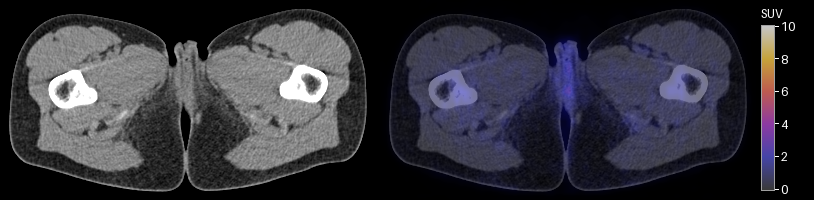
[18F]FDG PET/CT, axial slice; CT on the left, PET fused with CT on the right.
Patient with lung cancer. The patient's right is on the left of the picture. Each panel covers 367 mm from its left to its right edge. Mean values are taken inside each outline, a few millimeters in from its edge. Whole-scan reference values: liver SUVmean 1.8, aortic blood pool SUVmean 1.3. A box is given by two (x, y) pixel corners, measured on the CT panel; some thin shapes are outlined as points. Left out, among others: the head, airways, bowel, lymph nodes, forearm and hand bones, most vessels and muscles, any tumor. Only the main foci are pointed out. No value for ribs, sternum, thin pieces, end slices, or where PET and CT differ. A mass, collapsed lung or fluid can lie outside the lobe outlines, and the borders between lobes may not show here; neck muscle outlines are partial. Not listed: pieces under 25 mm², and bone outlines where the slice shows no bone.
Upper thighs.
On this slice:
- Left gluteus maximus: (231, 112)-(335, 168); SUVmean 0.4
- Right gluteus maximus: (42, 118)-(136, 168); SUVmean 0.4
- Left femur: (280, 65)-(327, 102); SUVmean 0.8
- Right femur: (48, 70)-(96, 108); SUVmean 1.0